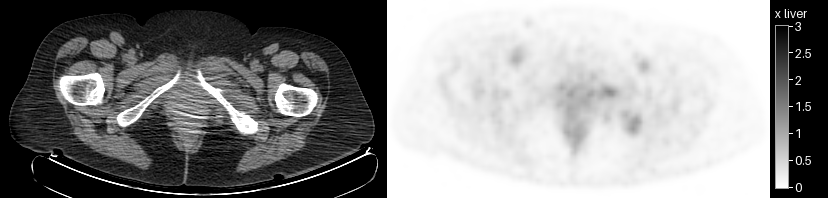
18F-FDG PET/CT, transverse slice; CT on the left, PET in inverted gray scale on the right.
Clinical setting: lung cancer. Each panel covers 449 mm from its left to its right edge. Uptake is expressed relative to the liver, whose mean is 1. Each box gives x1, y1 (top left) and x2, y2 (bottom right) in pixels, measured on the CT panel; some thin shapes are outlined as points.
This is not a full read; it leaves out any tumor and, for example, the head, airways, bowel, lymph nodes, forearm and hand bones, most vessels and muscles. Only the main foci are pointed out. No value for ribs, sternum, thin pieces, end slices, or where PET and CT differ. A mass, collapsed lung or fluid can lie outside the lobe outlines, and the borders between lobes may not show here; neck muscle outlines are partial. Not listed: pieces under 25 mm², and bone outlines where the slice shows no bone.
Pelvis.
Left gluteus maximus x1=240 y1=125 x2=309 y2=170: mean uptake 0.2 times the liver's. Right gluteus maximus, x1=69 y1=113 x2=147 y2=165, mean uptake 0.3 times the liver's. The left iliopsoas is at x1=269 y1=73 x2=283 y2=87. Right iliopsoas at x1=100 y1=65 x2=112 y2=79. Left inferior pubic (ischiopubic) ramus and ischium, outline 197,71 208,84 220,90 233,108 256,122 257,128 253,133 241,132 223,107 194,83, mean uptake 0.9 times the liver's. Right inferior pubic (ischiopubic) ramus and ischium outline 178,73 177,82 155,97 136,120 126,126 119,125 119,114 139,104: mean uptake 0.3 times the liver's. Left femur, x1=275 y1=84 x2=318 y2=116, mean uptake 0.3 times the liver's. The right femur is at x1=58 y1=73 x2=104 y2=105, mean uptake 0.3 times the liver's.